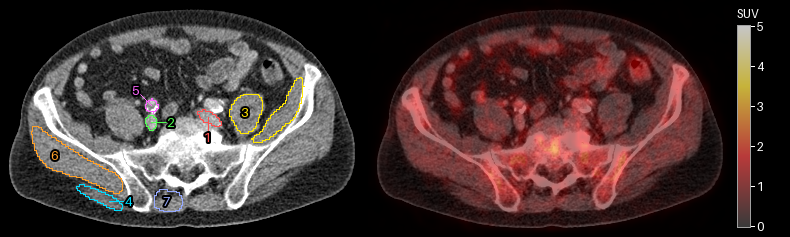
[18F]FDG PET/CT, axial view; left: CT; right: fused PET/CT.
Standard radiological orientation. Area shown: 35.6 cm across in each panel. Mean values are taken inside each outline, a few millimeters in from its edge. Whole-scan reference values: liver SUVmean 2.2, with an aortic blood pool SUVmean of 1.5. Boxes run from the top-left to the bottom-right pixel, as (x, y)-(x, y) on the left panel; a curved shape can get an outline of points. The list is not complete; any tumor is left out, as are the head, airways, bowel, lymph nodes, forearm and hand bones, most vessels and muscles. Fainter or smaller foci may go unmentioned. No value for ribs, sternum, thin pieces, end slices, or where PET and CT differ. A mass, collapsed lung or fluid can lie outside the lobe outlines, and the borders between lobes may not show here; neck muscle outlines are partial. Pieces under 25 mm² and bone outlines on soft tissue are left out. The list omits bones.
Pelvis.
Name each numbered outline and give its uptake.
1: left iliac vein
2: right iliac vein
3: left psoas and iliacus, SUVmean 0.6
4: right gluteus maximus, SUVmean 0.6
5: right iliac artery
6: right gluteus medius, SUVmean 0.8
7: right deep back muscles, SUVmean 0.6
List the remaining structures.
Left iliac artery: (205, 98)-(225, 113)
Left deep back muscles: (191, 188)-(221, 210); SUVmean 0.6
Left gluteus maximus: (253, 177)-(290, 199)
Left gluteus medius: outline (323, 97) (332, 106) (332, 130) (327, 148) (313, 159) (288, 168) (275, 179) (254, 187) (254, 175) (266, 158) (313, 120); SUVmean 0.8
Right psoas: (106, 103)-(141, 136); SUVmean 0.8
Right iliacus: outline (62, 109) (94, 134) (119, 141) (121, 147) (112, 151) (92, 148) (66, 128) (60, 117); SUVmean 0.7